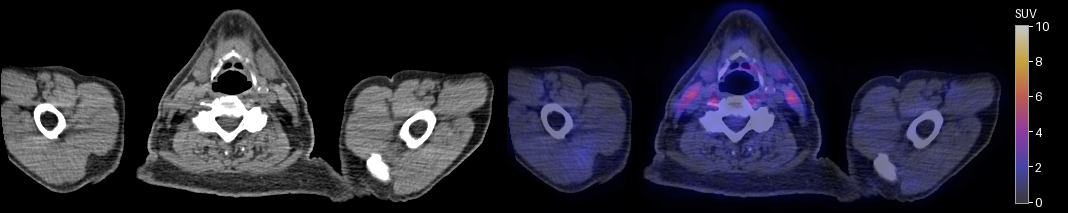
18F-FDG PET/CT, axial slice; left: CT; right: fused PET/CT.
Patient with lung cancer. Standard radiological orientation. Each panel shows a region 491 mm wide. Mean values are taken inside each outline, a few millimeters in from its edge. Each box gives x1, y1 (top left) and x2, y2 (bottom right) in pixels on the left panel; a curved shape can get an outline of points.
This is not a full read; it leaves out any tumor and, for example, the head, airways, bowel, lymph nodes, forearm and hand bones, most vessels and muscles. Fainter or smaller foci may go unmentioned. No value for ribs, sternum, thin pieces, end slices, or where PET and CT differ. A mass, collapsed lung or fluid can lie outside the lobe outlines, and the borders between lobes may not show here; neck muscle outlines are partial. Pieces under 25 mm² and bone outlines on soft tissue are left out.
Level of the middle cervical spine.
Left humerus x1=400 y1=110 x2=435 y2=148: SUVmean about 0.8. Right humerus, x1=34 y1=103 x2=65 y2=138, SUVmean about 0.9. The left scapula is at x1=367 y1=155 x2=388 y2=180, SUVmean about 0.7. Cervical vertebrae (parts of two levels) x1=220 y1=96 x2=239 y2=101 and x1=194 y1=99 x2=267 y2=141: SUVmean about 1.5.
A focus of increased uptake lies in the middle of the neck, far left of the midline, at x1=278 y1=89 x2=291 y2=104; peak SUV 5.1 in this picture. There is a focus of increased uptake in the middle of the neck, far right of the midline (peak SUV 5.0 in this picture), at x1=171 y1=85 x2=192 y2=110. There is a focus of increased uptake in the middle of the neck, right of the midline, next to the spine (peak SUV 4.6 in this picture), at x1=201 y1=95 x2=211 y2=103. Focal uptake in the middle of the neck, left of the midline, next to the spine, at x1=241 y1=95 x2=250 y2=105: peak SUV 3.6 in this picture. At the edge of a vertebra, degenerative change or muscle can take up FDG; infection, inflammation or a tumor can look the same.